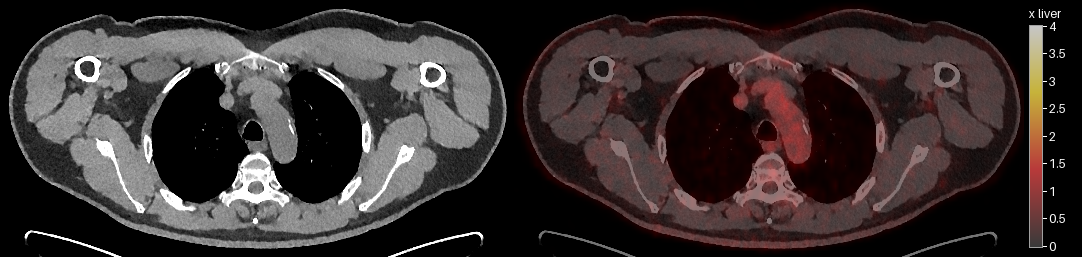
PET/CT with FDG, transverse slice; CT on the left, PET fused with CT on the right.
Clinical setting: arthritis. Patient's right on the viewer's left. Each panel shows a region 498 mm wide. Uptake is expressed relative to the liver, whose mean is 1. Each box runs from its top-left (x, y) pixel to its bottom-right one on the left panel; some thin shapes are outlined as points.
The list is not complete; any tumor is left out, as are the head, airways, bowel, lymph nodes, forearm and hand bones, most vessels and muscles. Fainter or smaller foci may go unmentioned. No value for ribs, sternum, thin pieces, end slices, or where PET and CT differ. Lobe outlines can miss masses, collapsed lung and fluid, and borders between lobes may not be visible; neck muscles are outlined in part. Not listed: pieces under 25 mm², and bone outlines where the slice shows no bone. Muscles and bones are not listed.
Thoracic level.
Outlined structures:
- Left lower lobe: (276, 169) to (344, 202); mean uptake 0.2 times the liver's
- Left upper lobe: (276, 71) to (362, 185); mean uptake 0.2 times the liver's
- Right upper lobe: (151, 68) to (247, 202); mean uptake 0.2 times the liver's
- Aorta: (256, 99) to (296, 162); mean uptake 0.9 times the liver's